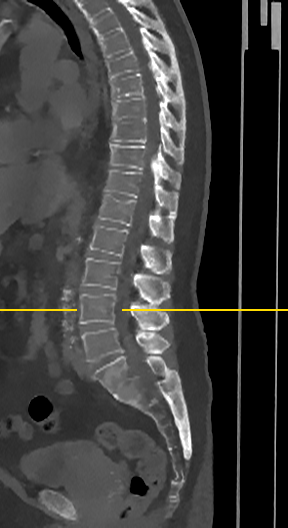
The yellow line on this side view shows where the following axial slice lies.
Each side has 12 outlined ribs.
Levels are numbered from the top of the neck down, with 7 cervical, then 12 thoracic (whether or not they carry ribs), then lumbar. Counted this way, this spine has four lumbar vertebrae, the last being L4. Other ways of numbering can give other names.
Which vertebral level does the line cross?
The line runs through the body of L3.
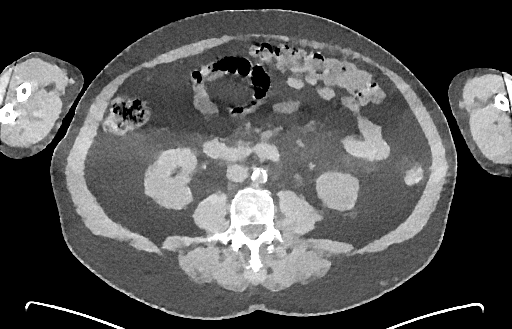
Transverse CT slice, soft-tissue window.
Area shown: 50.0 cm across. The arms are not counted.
Tissue areas on this L3 slice:
Subcutaneous fat: 240 cm²
Skeletal muscle: 156 cm², mean density 42 HU
Visceral fat: 369 cm², mean density -91 HU